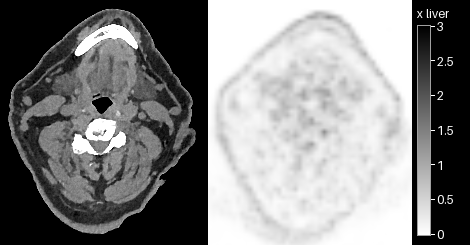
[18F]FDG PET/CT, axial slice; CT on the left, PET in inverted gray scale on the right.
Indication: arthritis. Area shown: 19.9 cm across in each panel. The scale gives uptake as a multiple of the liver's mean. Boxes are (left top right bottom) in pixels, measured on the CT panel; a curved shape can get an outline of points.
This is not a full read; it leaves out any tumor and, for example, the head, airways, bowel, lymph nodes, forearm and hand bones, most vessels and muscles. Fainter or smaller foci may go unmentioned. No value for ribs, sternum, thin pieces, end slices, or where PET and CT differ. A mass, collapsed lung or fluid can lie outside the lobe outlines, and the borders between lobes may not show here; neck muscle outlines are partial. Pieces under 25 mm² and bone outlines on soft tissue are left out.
Level of the middle cervical spine.
Cervical vertebrae (parts of two levels) at (90 118 112 131) and outline 113,121 115,123 113,124 112,137 123,132 124,143 114,144 112,148 105,151 110,144 110,138 104,140 103,138 88,138 85,135 85,132 89,129 91,135 96,138 103,138 and (71 135 97 154).